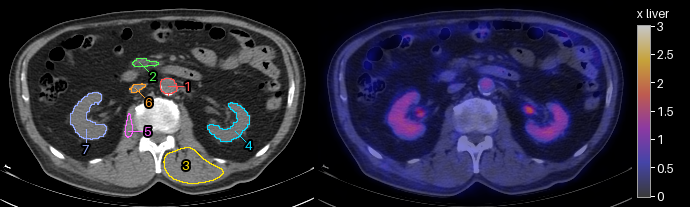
FDG PET/CT, transverse slice; left: CT; right: fused PET/CT.
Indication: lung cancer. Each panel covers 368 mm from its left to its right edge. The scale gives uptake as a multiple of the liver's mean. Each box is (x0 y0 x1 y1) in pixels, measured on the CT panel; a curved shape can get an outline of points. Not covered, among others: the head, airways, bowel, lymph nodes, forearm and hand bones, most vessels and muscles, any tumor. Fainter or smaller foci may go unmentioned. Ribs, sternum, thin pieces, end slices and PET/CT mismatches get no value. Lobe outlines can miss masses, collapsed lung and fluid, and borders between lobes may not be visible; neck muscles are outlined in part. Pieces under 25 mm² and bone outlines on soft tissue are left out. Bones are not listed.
The slice passes through the abdomen.
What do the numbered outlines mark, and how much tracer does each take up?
1: aorta, about 0.9 x liver
2: pancreas
3: left paraspinal muscles, about 0.3 x liver
4: left kidney, about 1.2 x liver
5: right psoas muscle
6: IVC
7: right kidney, about 1.2 x liver
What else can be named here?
Right paraspinal muscles: (90 151 152 184); about 0.3 x liver
Left psoas muscle: (182 110 189 134)